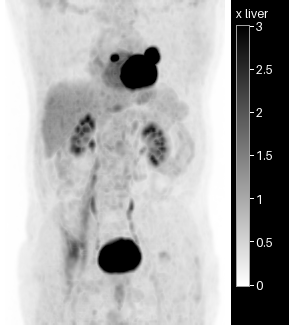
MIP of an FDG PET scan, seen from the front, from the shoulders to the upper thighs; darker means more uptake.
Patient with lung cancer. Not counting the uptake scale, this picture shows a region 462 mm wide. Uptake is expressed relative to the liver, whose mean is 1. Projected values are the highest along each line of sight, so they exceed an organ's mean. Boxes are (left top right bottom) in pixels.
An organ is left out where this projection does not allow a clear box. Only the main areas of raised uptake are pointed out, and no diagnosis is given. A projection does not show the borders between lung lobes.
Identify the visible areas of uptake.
From top to bottom:
- Heart: (85 49 158 93); peak above the display maximum of 3 x liver
- Liver: (40 80 141 160); around 1.1 on the scale as projected
- Spleen: (141 84 188 125); around 0.8 on the scale as projected
- Right kidney: (65 107 98 158); up to 2.9 x liver
- Left kidney: (136 117 169 170); up to 2.7 x liver
- Bladder: (96 237 142 275); peak above the display maximum of 3 x liver
There is a focus of increased uptake in the left lung field, in or next to the lower lobe of the left lung (peak above the display maximum of 3 x liver), at (143 45 160 64). Focal uptake in the chest, right of the midline, at (108 52 119 62): peak above the display maximum of 3 x liver. There is a focus of increased uptake over the right iliopsoas muscle (up to 2.2 x liver), at (70 244 76 258).